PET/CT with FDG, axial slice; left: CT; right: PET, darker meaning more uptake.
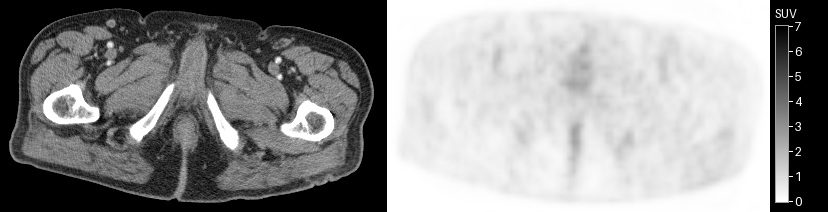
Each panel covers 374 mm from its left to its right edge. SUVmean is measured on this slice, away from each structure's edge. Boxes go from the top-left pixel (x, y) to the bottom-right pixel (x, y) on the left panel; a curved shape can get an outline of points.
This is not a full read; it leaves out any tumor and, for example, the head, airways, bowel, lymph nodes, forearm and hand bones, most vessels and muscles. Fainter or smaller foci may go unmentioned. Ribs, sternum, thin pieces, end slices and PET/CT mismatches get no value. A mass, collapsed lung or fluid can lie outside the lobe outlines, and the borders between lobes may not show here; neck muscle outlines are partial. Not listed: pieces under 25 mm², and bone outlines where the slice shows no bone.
Pelvic level.
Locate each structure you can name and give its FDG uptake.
The left gluteus maximus is at (220, 149) to (339, 188), SUVmean 0.7. Right gluteus maximus (27, 127) to (150, 180): SUVmean 0.5. Left inferior pubic (ischiopubic) ramus and ischium, outline (209, 92) (223, 119) (236, 132) (237, 145) (234, 148) (221, 139) (209, 109), SUVmean 0.9. Right inferior pubic (ischiopubic) ramus and ischium outline (171, 84) (173, 88) (167, 103) (150, 131) (139, 140) (132, 137) (132, 126) (154, 108) (166, 87): SUVmean 0.9. The left femur is at (281, 100) to (333, 140), SUVmean 0.6. Right femur, (43, 84) to (98, 123), SUVmean 0.5.